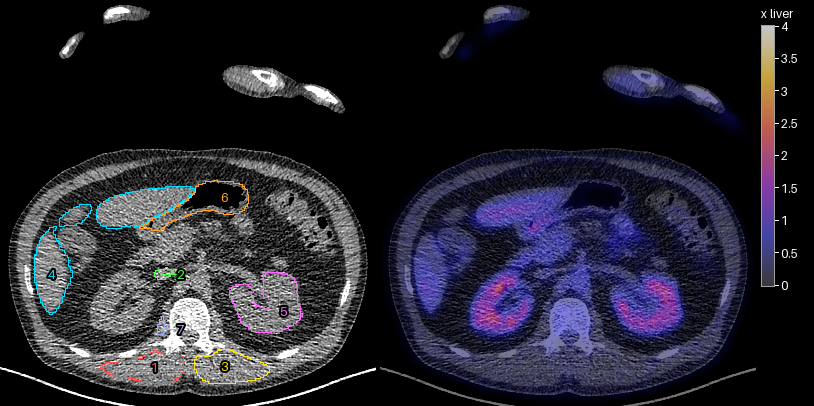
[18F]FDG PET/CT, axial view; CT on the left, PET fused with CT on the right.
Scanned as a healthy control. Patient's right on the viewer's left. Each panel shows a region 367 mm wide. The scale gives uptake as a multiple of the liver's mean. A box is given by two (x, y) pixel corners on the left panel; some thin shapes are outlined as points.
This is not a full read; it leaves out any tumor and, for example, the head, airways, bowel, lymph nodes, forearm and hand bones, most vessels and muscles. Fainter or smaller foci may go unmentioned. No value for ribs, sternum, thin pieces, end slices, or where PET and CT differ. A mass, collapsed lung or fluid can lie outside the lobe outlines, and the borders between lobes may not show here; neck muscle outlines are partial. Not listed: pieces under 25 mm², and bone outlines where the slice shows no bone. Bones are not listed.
The slice passes through the abdomen.
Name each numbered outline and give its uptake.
1: right deep back muscles, mean uptake 0.2 times the liver's
2: inferior vena cava
3: left deep back muscles, mean uptake 0.2 times the liver's
4: liver, mean uptake on this slice 0.8 times the whole liver's mean
5: left kidney, mean uptake 1.3 times the liver's
6: stomach, mean uptake 0.2 times the liver's
7: right psoas
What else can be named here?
Gallbladder: (57, 227)-(98, 253); mean uptake 0.4 times the liver's
Right kidney: (89, 270)-(153, 334); mean uptake 1.4 times the liver's
Pancreas: (152, 221)-(231, 263) and (234, 246)-(287, 269); mean uptake 0.7 times the liver's
Aorta: (188, 270)-(210, 291); mean uptake 0.8 times the liver's
Left psoas: (214, 315)-(221, 334)
Increased uptake in or close to the right kidney lies at (116, 285)-(122, 292); peak uptake 2.3 times the liver's mean.